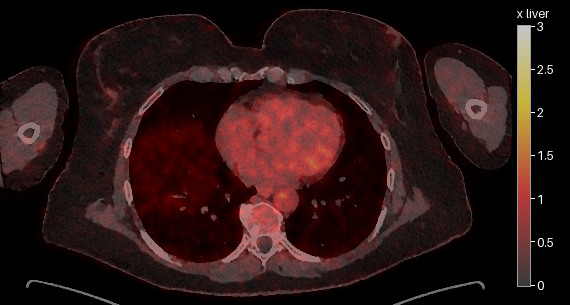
FDG PET/CT, axial view; fused image.
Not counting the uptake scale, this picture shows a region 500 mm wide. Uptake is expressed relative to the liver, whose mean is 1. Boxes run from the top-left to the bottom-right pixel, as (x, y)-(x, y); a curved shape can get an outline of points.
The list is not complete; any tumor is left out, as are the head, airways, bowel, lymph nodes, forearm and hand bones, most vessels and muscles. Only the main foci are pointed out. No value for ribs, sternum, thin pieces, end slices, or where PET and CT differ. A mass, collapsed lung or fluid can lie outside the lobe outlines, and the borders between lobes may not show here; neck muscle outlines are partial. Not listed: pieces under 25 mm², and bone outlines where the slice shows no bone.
Chest.
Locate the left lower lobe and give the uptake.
At (285, 131)-(386, 256); mean uptake 0.2 times the liver's.
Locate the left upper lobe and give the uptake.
Outline (313, 81) (332, 85) (349, 96) (366, 113) (375, 130) (347, 144) (347, 125) (338, 107) (321, 92) (292, 86); mean uptake 0.1 times the liver's.
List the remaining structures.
Sternum: (251, 70)-(265, 77)
Right middle lobe: (130, 81)-(260, 161); mean uptake 0.3 times the liver's
Right ventricle: (244, 94)-(311, 131); mean uptake 0.8 times the liver's
Right atrium: (214, 106)-(254, 165); mean uptake 0.8 times the liver's
Left ribs: (351, 94)-(371, 115) and (381, 134)-(390, 150) and (388, 169)-(393, 191) and (368, 208)-(385, 241) and outline (281, 233) (296, 249) (317, 257) (317, 260) (304, 260) (294, 256) (280, 242) (279, 236)
Right humerus: (17, 122)-(39, 143); mean uptake 0.2 times the liver's
Left humerus: (467, 98)-(487, 118); mean uptake 0.2 times the liver's
Vertebrae (parts of two levels): (241, 202)-(284, 252) and (258, 254)-(271, 266); mean uptake 0.8 times the liver's
Left deep back muscles: (269, 256)-(311, 275); mean uptake 0.3 times the liver's
Aorta: (275, 188)-(298, 212); mean uptake 0.9 times the liver's
Right ribs: (138, 88)-(162, 115) and (124, 139)-(131, 158) and (124, 182)-(133, 205) and (141, 233)-(171, 262) and (221, 233)-(249, 262)
Right deep back muscles: (218, 257)-(259, 276); mean uptake 0.3 times the liver's
Left atrium: (241, 152)-(300, 185); mean uptake 0.8 times the liver's
Left ventricle: (271, 114)-(331, 170); mean uptake 0.9 times the liver's
Right lower lobe: (129, 147)-(255, 261); mean uptake 0.3 times the liver's
Myocardium: outline (312, 105) (327, 106) (336, 112) (342, 125) (342, 142) (336, 158) (325, 170) (317, 175) (304, 176) (301, 171) (319, 163) (331, 147) (332, 125) (328, 117) (314, 113) (293, 133) (278, 135) (275, 131) (297, 112); mean uptake 0.7 times the liver's